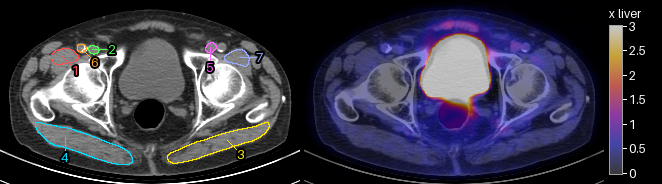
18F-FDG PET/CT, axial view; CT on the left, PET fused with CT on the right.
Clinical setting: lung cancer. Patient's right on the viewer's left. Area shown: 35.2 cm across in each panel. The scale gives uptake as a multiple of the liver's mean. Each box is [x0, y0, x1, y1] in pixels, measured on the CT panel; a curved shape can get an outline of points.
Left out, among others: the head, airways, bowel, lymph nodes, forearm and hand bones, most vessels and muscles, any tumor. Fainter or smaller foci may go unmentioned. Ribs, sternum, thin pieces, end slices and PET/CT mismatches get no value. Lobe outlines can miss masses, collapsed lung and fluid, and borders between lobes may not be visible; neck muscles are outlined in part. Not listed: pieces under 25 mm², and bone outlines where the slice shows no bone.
Pelvic level.
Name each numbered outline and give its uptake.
1: right iliopsoas muscle, about 0.3 x liver
2: right femoral vein
3: left gluteus maximus, about 0.4 x liver
4: right gluteus maximus, about 0.3 x liver
5: left femoral vein
6: right femoral artery
7: left iliopsoas muscle, about 0.5 x liver
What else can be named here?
Bladder: [119, 38, 183, 101]; peak above the display maximum of 3 x liver
Left femoral artery: [217, 43, 226, 52]
Left pelvic bone around the acetabulum: outline 190,53 210,54 217,59 218,64 204,74 207,90 217,100 230,101 233,105 197,130 195,124 199,112 199,95 194,71 186,62; about 0.4 x liver
Right pelvic bone around the acetabulum: outline 115,52 119,52 120,63 111,73 108,92 111,125 108,131 98,122 78,112 73,104 75,101 90,100 99,90 101,75 90,65 89,59; about 0.2 x liver
Left femur: [202, 63, 245, 104] and [247, 105, 263, 121]; about 0.2 x liver
Right femur: [31, 62, 104, 120]; about 0.1 x liver